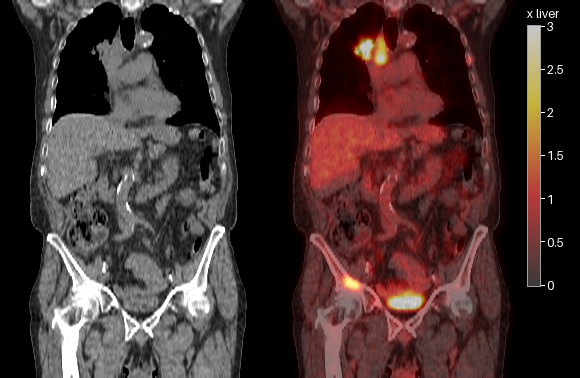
18F-FDG PET/CT, coronal reformat; left: CT; right: fused PET/CT.
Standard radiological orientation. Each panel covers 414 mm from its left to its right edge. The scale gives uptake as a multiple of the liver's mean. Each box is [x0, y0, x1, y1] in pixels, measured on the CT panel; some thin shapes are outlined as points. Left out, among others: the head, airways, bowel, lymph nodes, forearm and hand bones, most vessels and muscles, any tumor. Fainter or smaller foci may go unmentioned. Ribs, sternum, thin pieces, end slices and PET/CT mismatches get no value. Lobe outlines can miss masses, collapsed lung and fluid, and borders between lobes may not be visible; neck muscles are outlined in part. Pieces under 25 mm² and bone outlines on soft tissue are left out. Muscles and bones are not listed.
The plane lies in the middle of the trunk.
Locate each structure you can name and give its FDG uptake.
Urinary bladder, [123, 294, 157, 311], peak above 3 times the liver's mean, the top of the scale. Left kidney at [178, 187, 194, 205]. The liver is at [48, 112, 153, 199], mean uptake on this slice 1.0 times the whole liver's mean. The left lower lobe is at [168, 112, 218, 133], mean uptake 0.1 times the liver's. Right lower lobe: [81, 109, 104, 115] and [52, 109, 64, 124]. The right middle lobe is at [56, 81, 108, 111], mean uptake 0.3 times the liver's. The left upper lobe is at [142, 6, 212, 111], mean uptake 0.2 times the liver's. Right upper lobe, [57, 3, 121, 90], mean uptake 0.2 times the liver's. Pancreas [149, 144, 165, 158]: mean uptake 0.6 times the liver's. The stomach is at [153, 125, 180, 146], mean uptake 0.9 times the liver's. Myocardium at [153, 91, 179, 121]. Left atrium [128, 87, 158, 115]: mean uptake 0.6 times the liver's. The right atrium is at [114, 97, 135, 118], mean uptake 0.8 times the liver's. Left ventricle, [152, 97, 168, 115], mean uptake 0.7 times the liver's. Aorta [116, 172, 133, 218] and [137, 34, 152, 43]: mean uptake 0.8 times the liver's. Left common iliac artery: [134, 216, 149, 227]. The left iliac artery is at [168, 272, 174, 280]. Right common iliac artery at [116, 219, 133, 240]. The right iliac artery is at [103, 262, 107, 271]. Left external iliac vein at [171, 278, 175, 286]. Right iliac vein: [103, 272, 108, 280]. The inferior vena cava is at [109, 112, 126, 127], mean uptake 0.8 times the liver's. Portal and splenic vein at [95, 150, 102, 155]. The pulmonary artery is at [119, 56, 151, 83], mean uptake 0.7 times the liver's.
A focus of increased uptake lies in the chest, right of the midline, next to the right upper lobe, at [91, 34, 124, 65]; peak above 3 times the liver's mean, the top of the scale. A focus of increased uptake lies in the right hip bone, at [82, 278, 94, 286]; peak uptake 2.5 times the liver's mean.